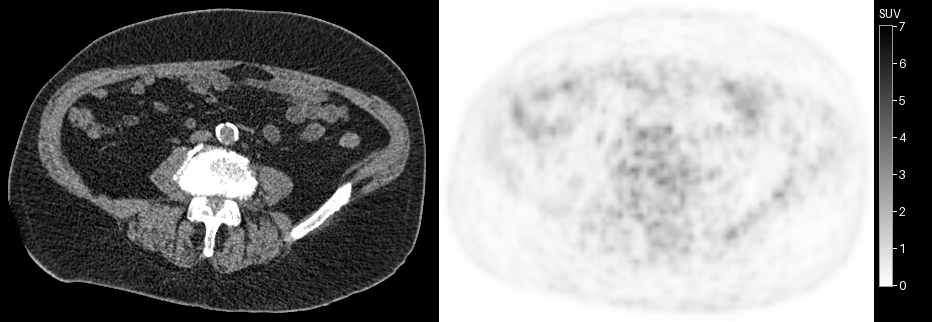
18F-FDG PET/CT, axial slice; CT on the left, PET in inverted gray scale on the right.
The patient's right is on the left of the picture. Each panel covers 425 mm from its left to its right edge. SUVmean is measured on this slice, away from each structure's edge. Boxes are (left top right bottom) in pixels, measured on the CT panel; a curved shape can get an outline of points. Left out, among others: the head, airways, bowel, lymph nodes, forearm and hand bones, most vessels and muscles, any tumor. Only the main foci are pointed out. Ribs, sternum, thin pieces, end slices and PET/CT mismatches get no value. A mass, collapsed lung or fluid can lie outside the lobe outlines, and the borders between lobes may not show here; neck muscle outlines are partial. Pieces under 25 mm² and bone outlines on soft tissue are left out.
Lower abdomen, at the iliac crests.
Anatomy and uptake:
Aorta: (215 123 237 142); SUVmean about 2.1
Inferior vena cava: (194 131 210 139)
Left deep back muscles: (218 220 280 269); SUVmean about 1.0
Right deep back muscles: (132 213 199 262); SUVmean about 0.8
Left psoas: (260 168 290 204); SUVmean about 0.8
Right psoas: (155 148 185 195); SUVmean about 0.7
Left ilium: outline 346,182 351,183 348,201 319,226 288,241 289,233 316,213; SUVmean about 1.3
Vertebrae (parts of two levels): (188 143 202 159) and (181 150 256 196) and (177 162 187 182) and (188 197 203 219) and (226 200 240 224) and (195 206 231 255); SUVmean about 1.7